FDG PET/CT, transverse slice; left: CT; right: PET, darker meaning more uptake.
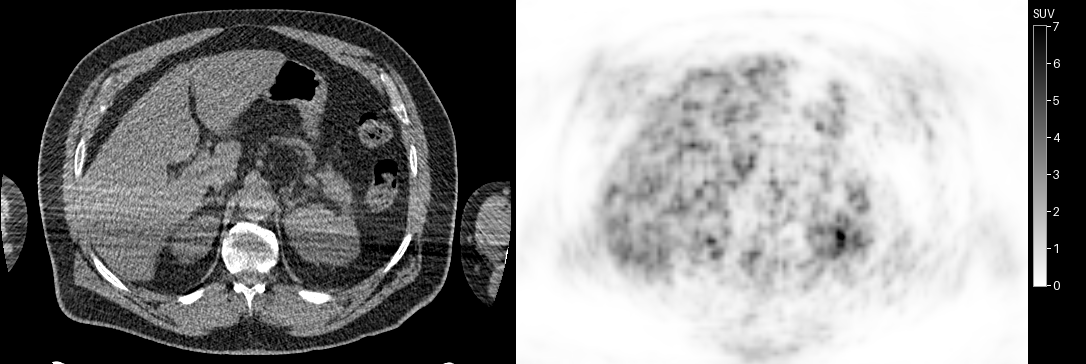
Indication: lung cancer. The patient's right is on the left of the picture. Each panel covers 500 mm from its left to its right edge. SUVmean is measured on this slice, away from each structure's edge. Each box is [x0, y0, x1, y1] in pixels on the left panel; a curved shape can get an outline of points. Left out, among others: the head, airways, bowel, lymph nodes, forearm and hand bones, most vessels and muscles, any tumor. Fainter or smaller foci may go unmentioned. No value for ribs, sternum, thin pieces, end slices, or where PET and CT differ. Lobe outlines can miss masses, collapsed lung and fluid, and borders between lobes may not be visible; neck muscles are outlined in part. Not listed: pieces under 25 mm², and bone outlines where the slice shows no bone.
Abdominal level.
| Structure | Location | Uptake |
|---|---|---|
| left adrenal gland | [283, 188, 308, 209] | - |
| right adrenal gland | [201, 191, 223, 204] | - |
| left kidney | [289, 204, 359, 264] | SUVmean 3.1 |
| right kidney | [169, 214, 219, 263] | - |
| liver | [83, 50, 285, 280] | SUVmean 2.3 |
| pancreas | [317, 164, 351, 209] and [281, 137, 313, 161] | SUVmean 2.2 |
| stomach | [263, 59, 327, 138] | SUVmean 0.6 |
| aorta | [240, 184, 274, 215] | SUVmean 1.9 |
| inferior vena cava | [209, 168, 234, 190] | - |
| portal and splenic vein | [181, 150, 214, 176] and [303, 173, 317, 186] | - |
| left deep back muscles | [255, 290, 325, 330] | SUVmean 0.5 |
| right deep back muscles | [172, 290, 243, 330] | SUVmean 0.5 |
| vertebrae (parts of two levels) | outline 238,224 253,224 271,231 276,239 277,252 274,252 274,248 267,241 250,230 231,232 232,228 and [223, 244, 273, 272] and [234, 284, 263, 307] | - |
| right ribs | [75, 139, 83, 173] and [92, 254, 125, 289] and [178, 291, 202, 303] | - |
| left ribs | [394, 105, 407, 121] and [411, 145, 416, 172] and [385, 234, 410, 270] and [299, 291, 331, 303] | - |
On PET there is increased uptake at [316, 227, 330, 256] and [337, 235, 345, 246], in or next to the left kidney (highest among them: peak above SUV 7, the top of the scale). Increased uptake in or close to the right kidney lies at [190, 237, 199, 244] and [197, 252, 202, 257]; highest among them: peak SUV 5.6 in this picture.